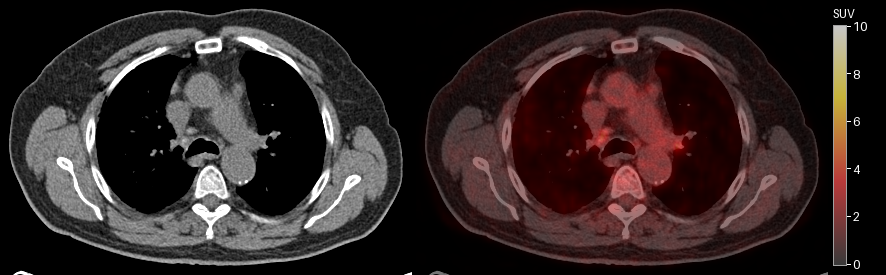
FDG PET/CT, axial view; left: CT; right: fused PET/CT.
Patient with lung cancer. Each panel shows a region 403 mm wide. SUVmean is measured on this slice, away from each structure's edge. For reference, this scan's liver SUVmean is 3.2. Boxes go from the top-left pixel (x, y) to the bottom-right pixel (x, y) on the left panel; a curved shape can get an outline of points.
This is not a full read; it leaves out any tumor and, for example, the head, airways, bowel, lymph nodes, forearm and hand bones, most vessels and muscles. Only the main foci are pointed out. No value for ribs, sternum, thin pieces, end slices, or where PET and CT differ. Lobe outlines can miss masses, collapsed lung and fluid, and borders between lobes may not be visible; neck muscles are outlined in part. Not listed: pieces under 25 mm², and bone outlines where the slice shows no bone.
Thoracic level.
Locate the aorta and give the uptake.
At (221, 147) to (256, 184) and (186, 73) to (219, 108); SUVmean about 2.2, below the liver.
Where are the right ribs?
Outline (158, 48) (163, 49) (154, 57) (141, 61) (126, 72) (113, 89) (107, 92) (110, 84) (127, 65) and (87, 119) to (94, 152) and (92, 169) to (113, 201).
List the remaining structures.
Right scapula: outline (60, 157) (71, 162) (80, 192) (98, 208) (100, 218) (78, 194) (71, 173) (57, 163) (57, 159)
Left ribs: outline (246, 39) (256, 39) (272, 50) (290, 58) (300, 74) (282, 58) (258, 51) (256, 47) (247, 43) and (323, 107) to (333, 144) and (308, 170) to (328, 203) and (251, 215) to (268, 221)
Right upper lobe: (97, 56) to (196, 209); SUVmean about 1.0, well below the liver
Pulmonary artery: (212, 96) to (256, 149); SUVmean about 2.3, below the liver
Right lower lobe: (138, 205) to (163, 212)
Left upper lobe: (240, 52) to (325, 181); SUVmean about 0.8, well below the liver
Left deep back muscles: (215, 215) to (251, 237); SUVmean about 1.1
Sternum: (195, 37) to (221, 53)
Vertebrae (parts of two levels): (195, 165) to (226, 198) and (197, 204) to (205, 209) and (217, 204) to (226, 209) and outline (194, 205) (204, 212) (216, 212) (217, 210) (223, 210) (224, 207) (230, 209) (211, 224) (211, 234) (207, 234) (209, 224) (205, 218) (194, 211); SUVmean about 2.4
Left scapula: outline (351, 175) (357, 175) (360, 178) (359, 181) (347, 189) (328, 212) (310, 225) (305, 226) (312, 217) (324, 212) (335, 201) (346, 179)
Right deep back muscles: (169, 215) to (205, 237); SUVmean about 1.3
Left lower lobe: (237, 167) to (314, 214); SUVmean about 0.8, well below the liver